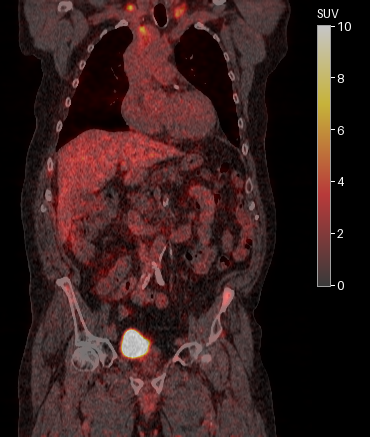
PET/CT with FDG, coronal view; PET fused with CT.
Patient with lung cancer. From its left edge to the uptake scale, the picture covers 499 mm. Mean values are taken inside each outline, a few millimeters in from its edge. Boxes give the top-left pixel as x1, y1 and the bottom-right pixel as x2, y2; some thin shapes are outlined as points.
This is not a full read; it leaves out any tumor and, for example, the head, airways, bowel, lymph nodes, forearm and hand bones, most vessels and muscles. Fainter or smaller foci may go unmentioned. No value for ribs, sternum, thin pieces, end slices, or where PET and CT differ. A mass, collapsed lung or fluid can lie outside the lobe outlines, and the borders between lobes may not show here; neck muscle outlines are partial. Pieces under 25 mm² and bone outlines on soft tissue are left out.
The plane lies in the middle of the trunk.
[{"structure": "bladder", "location": "x1=119 y1=328 x2=159 y2=361", "uptake": "peak above the display maximum of SUV 10"}, {"structure": "gallbladder", "location": "x1=71 y1=191 x2=93 y2=218", "uptake": "mean SUV 1.9"}, {"structure": "liver", "location": "outline 88,129 138,133 158,143 168,144 179,150 180,153 172,157 162,158 149,166 144,166 140,170 133,170 132,172 128,168 125,170 120,168 124,159 119,158 115,165 114,175 102,187 96,188 91,192 90,190 84,190 74,197 70,204 72,217 67,237 64,243 59,243 57,239 57,152 63,147 63,144 68,143 82,131 87,131", "uptake": "mean SUV 2.7"}, {"structure": "lower lobe of the right lung", "location": "outline 69,113 89,114 110,124 117,124 118,126 125,124 128,128 126,130 85,128 56,147 60,131", "uptake": "mean SUV 0.4"}, {"structure": "middle lobe of the right lung", "location": "x1=69 y1=79 x2=128 y2=125", "uptake": "mean SUV 0.6"}, {"structure": "upper lobe of the left lung", "location": "x1=175 y1=28 x2=238 y2=143", "uptake": "mean SUV 0.5"}, {"structure": "upper lobe of the right lung", "location": "x1=80 y1=28 x2=131 y2=82", "uptake": "mean SUV 0.5"}, {"structure": "pancreas", "location": "outline 171,165 176,167 178,175 181,176 181,183 176,185 168,177 161,179 157,183 155,181 152,184 153,187 148,189 147,195 147,198 152,199 154,204 154,213 153,215 143,213 135,205 136,199 133,198 134,195 139,194 143,182 152,173 157,169 170,167", "uptake": "mean SUV 1.1"}, {"structure": "stomach with its contents", "location": "x1=180 y1=154 x2=203 y2=170 and x1=130 y1=169 x2=147 y2=181", "uptake": "mean SUV 1.1"}, {"structure": "heart muscle", "location": "outline 179,90 199,90 210,99 215,111 215,125 212,130 203,136 175,138 162,127 160,118 176,131 199,131 205,128 210,121 204,101 196,95 188,95 177,100 169,98 173,92 178,92", "uptake": "mean SUV 1.3"}, {"structure": "right atrium", "location": "x1=121 y1=92 x2=157 y2=132", "uptake": "mean SUV 1.5"}, {"structure": "left ventricle", "location": "x1=158 y1=96 x2=209 y2=130", "uptake": "mean SUV 1.6"}, {"structure": "aorta", "location": "x1=138 y1=41 x2=170 y2=108 and x1=149 y1=234 x2=165 y2=260", "uptake": "mean SUV 1.9"}, {"structure": "left common iliac artery", "location": "x1=155 y1=261 x2=163 y2=284"}, {"structure": "right iliac artery", "location": "x1=136 y1=261 x2=154 y2=288 and x1=108 y1=324 x2=114 y2=329", "uptake": "mean SUV 1.9"}, {"structure": "left external iliac or femoral vein", "location": "x1=174 y1=339 x2=184 y2=344"}, {"structure": "right iliac vein", "location": "x1=108 y1=330 x2=116 y2=340"}, {"structure": "IVC", "location": "x1=138 y1=240 x2=146 y2=262"}, {"structure": "pulmonary artery", "location": "x1=152 y1=64 x2=174 y2=83", "uptake": "mean SUV 2.0"}, {"structure": "right gluteus medius", "location": "x1=42 y1=298 x2=59 y2=338", "uptake": "mean SUV 0.7"}, {"structure": "right gluteus minimus", "location": "x1=56 y1=291 x2=71 y2=348", "uptake": "mean SUV 0.6"}, {"structure": "left iliopsoas muscle", "location": "x1=188 y1=293 x2=222 y2=340 and x1=206 y1=356 x2=226 y2=389", "uptake": "mean SUV 0.7"}, {"structure": "right iliopsoas muscle", "location": "x1=76 y1=294 x2=106 y2=337 and x1=65 y1=375 x2=85 y2=398", "uptake": "mean SUV 0.6"}, {"structure": "left pelvic bone around the acetabulum", "location": "x1=173 y1=341 x2=201 y2=365", "uptake": "mean SUV 0.7"}, {"structure": "left iliac bone", "location": "outline 224,287 233,289 233,295 219,317 220,333 212,342 208,342 211,324 222,307", "uptake": "mean SUV 1.6"}, {"structure": "left pubis", "location": "x1=152 y1=375 x2=164 y2=395", "uptake": "mean SUV 1.0"}, {"structure": "right pelvic bone around the acetabulum", "location": "outline 63,276 69,279 80,316 88,331 93,336 106,338 115,353 115,359 108,367 104,367 101,360 90,350 77,348 75,344 75,326 69,300 62,287 55,282 56,279", "uptake": "mean SUV 0.6"}, {"structure": "right pubis", "location": "x1=130 y1=377 x2=141 y2=395"}, {"structure": "left clavicle", "location": "x1=213 y1=0 x2=224 y2=5"}, {"structure": "left femur", "location": "x1=200 y1=353 x2=210 y2=363"}, {"structure": "right femur", "location": "x1=71 y1=347 x2=98 y2=370", "uptake": "mean SUV 0.5"}, {"structure": "right scapula", "location": "x1=58 y1=0 x2=70 y2=10"}, {"structure": "right ribs", "location": "x1=115 y1=21 x2=126 y2=29 and x1=100 y1=30 x2=106 y2=38 and x1=88 y1=45 x2=93 y2=52 and x1=80 y1=62 x2=84 y2=68 and x1=72 y1=79 x2=76 y2=87 and x1=65 y1=98 x2=70 y2=106 and x1=56 y1=122 x2=61 y2=130 and x1=48 y1=158 x2=51 y2=170 and x1=45 y1=189 x2=51 y2=200 and x1=41 y1=204 x2=43 y2=211"}, {"structure": "left ribs", "location": "x1=194 y1=23 x2=207 y2=31 and x1=213 y1=34 x2=218 y2=40 and x1=223 y1=53 x2=228 y2=61 and x1=228 y1=71 x2=234 y2=80 and x1=232 y1=94 x2=237 y2=102 and x1=237 y1=118 x2=242 y2=128 and x1=242 y1=144 x2=246 y2=153 and x1=246 y1=178 x2=251 y2=190 and x1=251 y1=201 x2=253 y2=207"}]
On PET there is increased uptake at x1=121 y1=328 x2=150 y2=359, in or next to the bladder (peak above the display maximum of SUV 10).
A focus of increased uptake lies in the lower neck, right of the midline, at x1=126 y1=4 x2=132 y2=10; SUV up to 6.6 here. A focus of increased uptake lies in the chest, right of the midline, at x1=138 y1=26 x2=148 y2=42; SUV up to 6.5 here. Focal uptake in the lower neck, left of the midline, at x1=174 y1=6 x2=184 y2=16: SUV up to 5.2 here.